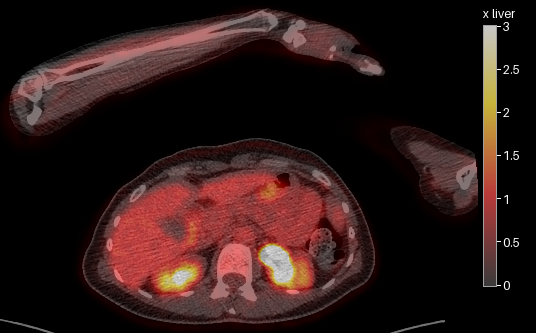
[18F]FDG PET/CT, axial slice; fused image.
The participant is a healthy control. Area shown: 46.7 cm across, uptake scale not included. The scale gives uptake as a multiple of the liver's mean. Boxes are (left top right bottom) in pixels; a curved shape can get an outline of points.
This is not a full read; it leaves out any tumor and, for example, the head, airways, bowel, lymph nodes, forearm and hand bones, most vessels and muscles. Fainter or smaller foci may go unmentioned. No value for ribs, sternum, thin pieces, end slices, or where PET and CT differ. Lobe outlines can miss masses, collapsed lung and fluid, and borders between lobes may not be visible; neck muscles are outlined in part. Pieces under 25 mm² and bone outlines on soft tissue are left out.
The slice passes through the abdomen.
Structures:
- Gallbladder: (172 219 184 226)
- Left kidney: (265 252 315 287); about 2.4 x liver
- Right kidney: (153 255 206 291); about 2.1 x liver
- Liver: outline 256,167 284,171 232,203 219,203 209,198 199,200 184,220 173,218 171,221 191,236 191,246 187,251 162,264 144,286 136,287 124,280 113,257 113,238 125,210 145,190 172,178 187,178 200,190 202,179; mean uptake on this slice 0.9 times the whole liver's mean
- Pancreas: (202 198 270 229) and (273 230 278 235); about 0.8 x liver
- Spleen: (325 196 343 232); about 0.7 x liver
- Stomach with its contents: (268 172 302 221); about 0.8 x liver
- Aorta: (236 225 253 241); about 0.9 x liver
- IVC: (208 225 227 238)
- Left paraspinal muscles: (240 291 297 315); about 0.2 x liver
- Right paraspinal muscles: (166 293 226 313); about 0.2 x liver
- Left psoas muscle: (257 262 259 272)
- Right psoas muscle: (210 267 214 275)
- Left humerus: (456 164 475 189); about 0.2 x liver
- Right humerus: (18 75 42 124); about 0.3 x liver
- Vertebrae (parts of two levels): (210 243 256 299) and (220 290 228 296); about 0.9 x liver
- Right ribs: (130 185 145 201) and (113 216 119 226) and (107 239 111 250) and (115 270 122 281) and (138 290 151 296) and (181 291 191 295)
- Left ribs: (314 171 330 184) and (343 203 348 212) and (349 227 354 236) and (347 254 353 266) and (323 279 333 289) and (287 290 297 293)
Increased uptake in or close to the left kidney lies at (259 244 294 284); peak above the display maximum of 3 x liver. Increased uptake in or close to the right kidney lies at (162 267 194 287); peak above the display maximum of 3 x liver.